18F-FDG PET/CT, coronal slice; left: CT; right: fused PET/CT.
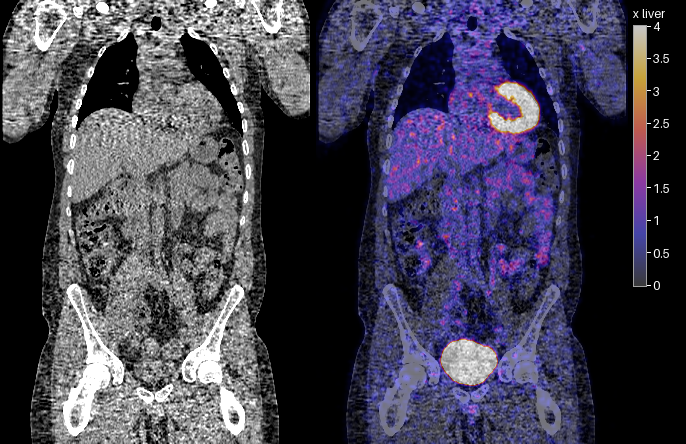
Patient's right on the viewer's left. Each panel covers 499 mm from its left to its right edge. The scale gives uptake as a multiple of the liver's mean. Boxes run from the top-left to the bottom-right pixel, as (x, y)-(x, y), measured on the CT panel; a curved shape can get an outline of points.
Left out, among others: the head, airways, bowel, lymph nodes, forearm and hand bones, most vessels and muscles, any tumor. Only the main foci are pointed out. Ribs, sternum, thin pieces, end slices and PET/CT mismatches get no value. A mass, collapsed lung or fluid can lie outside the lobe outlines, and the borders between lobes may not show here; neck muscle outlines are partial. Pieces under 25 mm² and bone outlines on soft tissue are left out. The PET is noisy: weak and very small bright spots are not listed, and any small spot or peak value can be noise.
The plane lies in the middle of the trunk.
Outlined structures:
- Urinary bladder: (133, 360)-(173, 381); peak over 4 x liver, where the scale ends
- Liver: (72, 108)-(198, 203); mean uptake on this slice 1.0 times the whole liver's mean
- Right lower lobe: (77, 111)-(92, 126)
- Right middle lobe: (79, 82)-(137, 113); mean uptake 0.3 times the liver's
- Left upper lobe: outline (183, 35) (188, 35) (190, 38) (206, 44) (221, 67) (224, 80) (228, 82) (229, 90) (237, 104) (242, 134) (232, 125) (229, 113) (222, 107) (218, 98) (208, 90) (205, 84) (197, 80) (191, 71) (180, 41); mean uptake 0.4 times the liver's
- Right upper lobe: (90, 35)-(137, 81); mean uptake 0.3 times the liver's
- Pancreas: (169, 163)-(189, 182) and (128, 183)-(146, 210); mean uptake 0.7 times the liver's
- Stomach: (189, 138)-(217, 162); mean uptake 0.9 times the liver's
- Myocardium: outline (186, 82) (198, 82) (204, 85) (217, 100) (220, 116) (213, 128) (207, 131) (186, 131) (172, 124) (169, 119) (169, 111) (171, 111) (185, 125) (201, 126) (207, 125) (214, 116) (213, 104) (203, 91) (198, 87) (180, 88); over 4 x liver, where the scale ends
- Right atrium: (132, 85)-(166, 122); mean uptake 1.0 times the liver's
- Left ventricle: (169, 88)-(213, 125); mean uptake 2.6 times the liver's
- Aorta: (152, 207)-(164, 253) and (154, 45)-(173, 66) and (152, 78)-(169, 94); mean uptake 0.9 times the liver's
- Left iliac artery: outline (159, 259) (160, 264) (167, 275) (168, 282) (170, 283) (170, 288) (173, 292) (179, 313) (166, 291) (160, 270)
- Left iliac vein: (150, 273)-(165, 291) and (178, 325)-(187, 342); mean uptake 0.6 times the liver's
- Right iliac vein: (133, 271)-(144, 310) and (124, 314)-(132, 336); mean uptake 1.1 times the liver's
- Inferior vena cava: (135, 195)-(148, 248); mean uptake 0.7 times the liver's
- Portal and splenic vein: (126, 166)-(139, 175) and (166, 171)-(171, 175)
- Pulmonary artery: (159, 60)-(180, 75); mean uptake 0.9 times the liver's
- Left gluteus medius: (233, 300)-(252, 365); mean uptake 0.4 times the liver's
- Right gluteus medius: (51, 300)-(73, 384); mean uptake 0.3 times the liver's
- Left gluteus minimus: (223, 315)-(237, 368); mean uptake 0.3 times the liver's
- Right gluteus minimus: (72, 312)-(83, 368); mean uptake 0.2 times the liver's
- Left iliopsoas: outline (173, 265) (176, 265) (184, 280) (189, 283) (194, 296) (196, 313) (199, 315) (203, 315) (213, 309) (224, 293) (228, 292) (219, 316) (215, 319) (203, 340) (196, 346) (190, 345) (188, 333) (175, 298) (171, 282); mean uptake 0.2 times the liver's
- Right iliopsoas: (82, 255)-(135, 351); mean uptake 0.3 times the liver's
- Left ilium and acetabulum: outline (235, 284) (241, 287) (243, 295) (229, 312) (224, 324) (218, 346) (218, 358) (213, 361) (209, 359) (202, 362) (198, 371) (195, 369) (194, 379) (186, 381) (181, 376) (183, 360) (188, 353) (204, 342) (226, 304) (230, 289); mean uptake 0.5 times the liver's
- Left pubic bone: (155, 385)-(171, 402); mean uptake 0.7 times the liver's
- Right ilium and acetabulum: outline (73, 283) (76, 283) (79, 287) (86, 314) (93, 329) (106, 348) (114, 353) (121, 362) (125, 379) (120, 383) (112, 383) (113, 377) (109, 368) (107, 370) (102, 365) (89, 365) (86, 362) (88, 352) (82, 322) (66, 294) (68, 286); mean uptake 0.5 times the liver's
- Right pubic bone: (136, 387)-(153, 402); mean uptake 0.5 times the liver's
- Left clavicle: (205, 0)-(215, 8)
- Right clavicle: (96, 1)-(107, 14); mean uptake 0.2 times the liver's
- Left femur: outline (208, 360) (218, 363) (221, 369) (223, 386) (230, 391) (243, 409) (244, 420) (238, 434) (232, 434) (225, 425) (222, 417) (218, 385) (212, 381) (202, 383) (197, 377) (199, 366) (202, 362) (207, 362); mean uptake 0.2 times the liver's
- Right femur: (63, 363)-(109, 436); mean uptake 0.2 times the liver's
- Left humerus: (252, 0)-(281, 33); mean uptake 0.3 times the liver's
- Right humerus: (34, 0)-(65, 50); mean uptake 0.2 times the liver's
- Left scapula: (236, 0)-(244, 5)
- Right scapula: (73, 6)-(81, 17)
- Right ribs: (117, 28)-(126, 40) and (98, 47)-(105, 56) and (88, 67)-(93, 77) and (80, 85)-(85, 93) and (76, 100)-(81, 107) and (72, 116)-(76, 126) and (70, 135)-(75, 147) and (68, 160)-(72, 173) and (68, 186)-(70, 195) and (66, 208)-(69, 214) and (68, 230)-(72, 232)
- Left ribs: (188, 28)-(199, 37) and (210, 44)-(217, 53) and (223, 67)-(228, 77) and (230, 84)-(236, 93) and (237, 103)-(242, 112) and (242, 120)-(246, 131) and (243, 141)-(248, 153) and (246, 164)-(249, 178) and (244, 190)-(246, 201) and (240, 215)-(243, 223)
Increased uptake in or close to the urinary bladder lies at (124, 338)-(181, 384); peak over 4 x liver, where the scale ends. The bladder's uptake reaches beyond its CT outline.